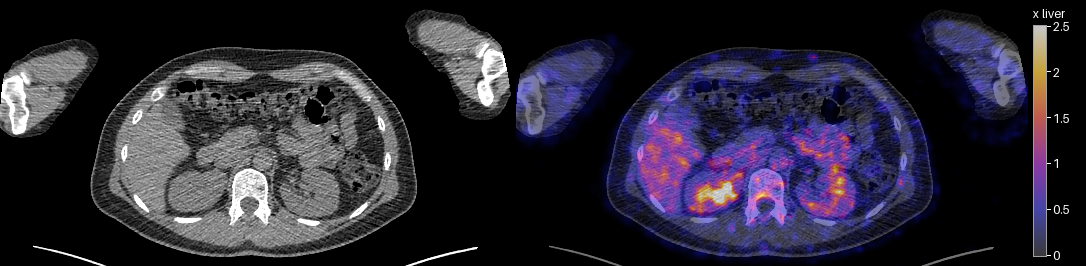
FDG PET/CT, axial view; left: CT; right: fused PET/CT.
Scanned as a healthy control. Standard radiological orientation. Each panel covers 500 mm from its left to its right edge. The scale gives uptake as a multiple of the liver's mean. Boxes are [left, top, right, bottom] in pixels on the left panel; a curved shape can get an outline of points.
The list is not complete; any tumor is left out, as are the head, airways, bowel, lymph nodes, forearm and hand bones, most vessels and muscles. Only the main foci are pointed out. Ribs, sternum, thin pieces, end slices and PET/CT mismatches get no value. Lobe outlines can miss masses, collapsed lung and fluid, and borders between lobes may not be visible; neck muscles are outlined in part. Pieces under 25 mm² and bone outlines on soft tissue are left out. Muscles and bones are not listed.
Abdominal level.
Gallbladder [159, 97, 186, 131]: mean uptake 0.4 times the liver's. Left kidney, [279, 169, 338, 217], mean uptake 1.1 times the liver's. Right kidney [169, 172, 226, 211]: mean uptake 1.7 times the liver's. The liver is at [127, 101, 192, 214], here 1.0 times the whole liver's mean. The pancreas is at [218, 124, 257, 151], mean uptake 0.5 times the liver's. Aorta, [253, 152, 272, 169], mean uptake 0.8 times the liver's. Inferior vena cava [216, 152, 241, 168]: mean uptake 0.7 times the liver's.
Increased uptake in or close to the right kidney lies at [182, 182, 219, 202]; peak above 2.5 times the liver's mean, the top of the scale.